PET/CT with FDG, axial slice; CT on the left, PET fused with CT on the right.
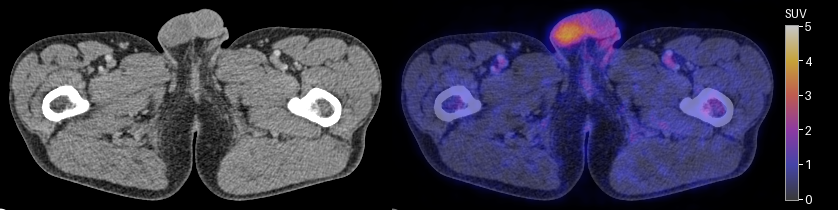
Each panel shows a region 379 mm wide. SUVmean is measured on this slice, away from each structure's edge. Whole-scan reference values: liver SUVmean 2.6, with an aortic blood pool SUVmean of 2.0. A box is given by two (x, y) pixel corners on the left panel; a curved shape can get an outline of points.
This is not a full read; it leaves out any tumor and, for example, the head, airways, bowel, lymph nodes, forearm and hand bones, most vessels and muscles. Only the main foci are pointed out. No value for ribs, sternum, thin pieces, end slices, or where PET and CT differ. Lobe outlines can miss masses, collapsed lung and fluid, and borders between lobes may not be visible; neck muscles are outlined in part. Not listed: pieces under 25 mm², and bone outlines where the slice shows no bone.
Level of the upper thighs, below the pelvic bones.
Left gluteus maximus (225, 139)-(344, 187): SUVmean 0.6. Right gluteus maximus (49, 135)-(162, 185): SUVmean 0.5. Left femur (288, 87)-(340, 126): SUVmean 1.1. The right femur is at (42, 85)-(89, 121), SUVmean 0.9.